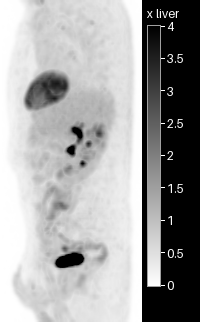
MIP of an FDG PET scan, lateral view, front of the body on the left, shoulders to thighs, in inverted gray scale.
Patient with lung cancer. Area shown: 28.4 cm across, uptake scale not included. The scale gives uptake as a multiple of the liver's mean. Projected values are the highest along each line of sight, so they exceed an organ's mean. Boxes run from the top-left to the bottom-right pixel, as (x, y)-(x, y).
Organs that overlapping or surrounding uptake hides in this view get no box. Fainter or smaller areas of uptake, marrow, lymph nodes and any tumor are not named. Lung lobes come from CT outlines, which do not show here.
Heart, (22, 64)-(79, 117), peak uptake 3.6 times the liver's mean. Liver, (26, 85)-(117, 170), projected value about 1.1 x the liver's mean. Urinary bladder (51, 249)-(85, 270): peak over 4 x liver, where the scale ends. The kidney region is at (58, 119)-(110, 182), peak over 4 x liver, where the scale ends.
Further increased uptake at (53, 201)-(66, 210) and (61, 246)-(67, 252) (highest among them: peak uptake 2.6 times the liver's mean) lies outside the named organs, though on this projection it may overlap them.